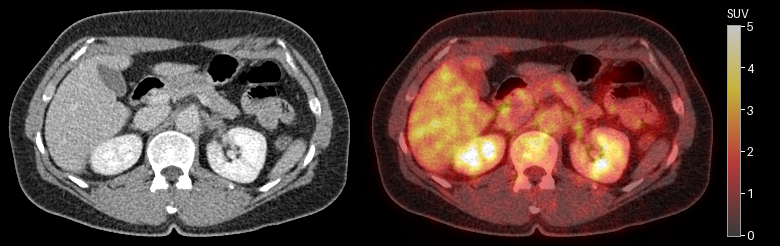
[18F]FDG PET/CT, transverse slice; left: CT; right: fused PET/CT.
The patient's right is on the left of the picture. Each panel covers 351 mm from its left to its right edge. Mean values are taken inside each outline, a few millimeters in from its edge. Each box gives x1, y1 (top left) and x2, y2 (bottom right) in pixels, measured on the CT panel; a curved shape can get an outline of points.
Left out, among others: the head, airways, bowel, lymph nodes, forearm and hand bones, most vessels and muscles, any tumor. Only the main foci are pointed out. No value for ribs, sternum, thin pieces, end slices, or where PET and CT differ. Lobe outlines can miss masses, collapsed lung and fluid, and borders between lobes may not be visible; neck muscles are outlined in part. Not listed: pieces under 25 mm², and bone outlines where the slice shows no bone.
Abdominal level.
Left adrenal gland at x1=207 y1=117 x2=220 y2=128. The gallbladder is at x1=98 y1=65 x2=126 y2=94, SUVmean 1.6, below the liver. The left kidney is at x1=207 y1=126 x2=266 y2=182, SUVmean 2.9, similar to the liver. Right kidney x1=90 y1=134 x2=141 y2=174: SUVmean 4.1, above the liver. The liver is at x1=45 y1=54 x2=130 y2=171 and x1=153 y1=62 x2=194 y2=79, SUVmean 2.8. The pancreas is at outline 190,82 212,86 238,109 238,113 234,118 221,116 208,107 208,99 203,94 171,96 161,91 167,85, SUVmean 1.8, below the liver. Spleen at x1=270 y1=140 x2=304 y2=178. Stomach x1=165 y1=54 x2=243 y2=85: SUVmean 0.3, well below the liver. Aorta x1=176 y1=109 x2=198 y2=131: SUVmean 2.4, similar to the liver. The inferior vena cava is at x1=133 y1=106 x2=167 y2=130, SUVmean 2.0, below the liver. Portal and splenic vein at x1=148 y1=92 x2=170 y2=104 and x1=198 y1=95 x2=207 y2=105. Left deep back muscles, x1=181 y1=182 x2=244 y2=222, SUVmean 0.9. The right deep back muscles are at x1=94 y1=185 x2=166 y2=222, SUVmean 0.9. Right psoas: x1=141 y1=162 x2=147 y2=171. The vertebrae (parts of two levels) are at x1=148 y1=131 x2=194 y2=191 and x1=159 y1=182 x2=166 y2=187 and x1=176 y1=182 x2=184 y2=187 and x1=168 y1=208 x2=175 y2=211, SUVmean 3.0. Right ribs: x1=36 y1=132 x2=43 y2=151 and x1=68 y1=175 x2=86 y2=185. Left ribs: x1=310 y1=99 x2=320 y2=113 and x1=304 y1=145 x2=314 y2=164 and x1=261 y1=179 x2=280 y2=190.
Increased uptake in or close to the left kidney lies at x1=232 y1=158 x2=245 y2=169; peak above SUV 5, the top of the scale. On PET there is increased uptake at x1=97 y1=146 x2=114 y2=166 and x1=120 y1=141 x2=130 y2=157, in or next to the right kidney (highest among them: peak above SUV 5, the top of the scale).